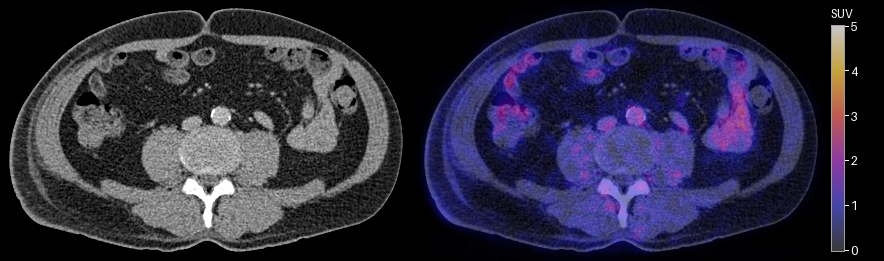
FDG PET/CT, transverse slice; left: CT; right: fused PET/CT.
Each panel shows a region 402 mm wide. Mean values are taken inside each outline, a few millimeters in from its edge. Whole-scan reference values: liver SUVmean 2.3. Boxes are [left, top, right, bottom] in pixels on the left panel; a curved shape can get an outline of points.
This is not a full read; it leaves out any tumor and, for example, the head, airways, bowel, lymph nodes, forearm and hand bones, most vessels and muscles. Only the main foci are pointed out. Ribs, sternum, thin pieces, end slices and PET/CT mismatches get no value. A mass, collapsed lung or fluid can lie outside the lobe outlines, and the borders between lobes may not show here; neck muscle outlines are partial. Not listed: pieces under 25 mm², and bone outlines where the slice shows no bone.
Abdominal level.
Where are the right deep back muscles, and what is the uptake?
At [136, 193, 200, 234]; SUVmean 0.9.
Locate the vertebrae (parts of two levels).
At [182, 178, 195, 191] and [224, 181, 234, 192] and outline 195,182 205,196 211,196 221,182 229,189 229,194 218,195 212,201 209,226 205,225 204,220 204,199 192,192 185,192.
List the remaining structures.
Aorta: [212, 106, 231, 125]; SUVmean 1.7, below the liver
Left deep back muscles: [216, 190, 278, 235]; SUVmean 0.8
Left psoas: [242, 132, 277, 180]; SUVmean 1.0
Right psoas: [144, 129, 180, 180]; SUVmean 1.0
Inferior vena cava: [182, 116, 201, 129]